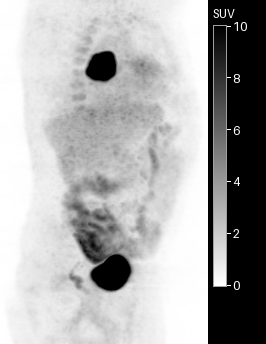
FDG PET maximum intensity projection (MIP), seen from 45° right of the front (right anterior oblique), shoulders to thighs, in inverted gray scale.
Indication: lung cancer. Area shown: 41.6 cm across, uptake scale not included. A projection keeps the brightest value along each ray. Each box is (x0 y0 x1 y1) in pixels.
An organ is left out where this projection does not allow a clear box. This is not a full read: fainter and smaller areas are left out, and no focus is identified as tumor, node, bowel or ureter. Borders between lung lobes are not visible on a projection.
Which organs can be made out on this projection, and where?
[{"structure": "heart", "location": "(91 53 173 98)", "uptake": "peak SUV 5.7 in this picture"}, {"structure": "liver", "location": "(39 92 166 170)", "uptake": "projected value about SUV 3.1"}, {"structure": "right kidney", "location": "(50 133 85 192)", "uptake": "peak SUV 4.2 in this picture"}, {"structure": "left kidney", "location": "(98 133 138 192)", "uptake": "peak SUV 4.1 in this picture"}, {"structure": "urinary bladder", "location": "(80 245 133 296)", "uptake": "peak over SUV 10, where the scale ends"}]
An area of increased uptake lies in the left lung field, in or next to the left lower lobe, covering (84 50 122 83); peak over SUV 10, where the scale ends.
Further increased uptake at (83 175 119 195), (68 272 83 288), (148 148 159 170), (135 221 144 231) and (124 244 132 252) (highest among them: peak SUV 6.0 in this picture) lies outside the named organs, though on this projection it may overlap them. There is also increased uptake at (65 196 124 264) on this projection (peak SUV 9.8 in this picture).